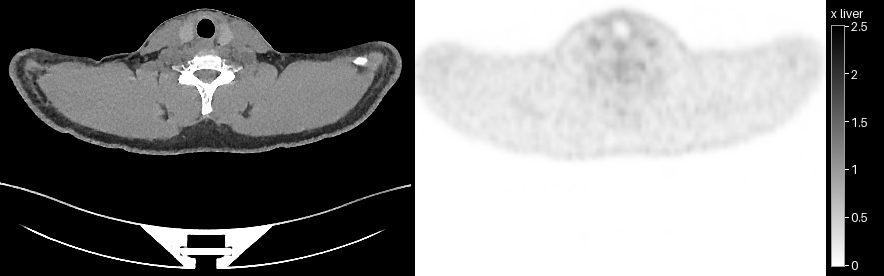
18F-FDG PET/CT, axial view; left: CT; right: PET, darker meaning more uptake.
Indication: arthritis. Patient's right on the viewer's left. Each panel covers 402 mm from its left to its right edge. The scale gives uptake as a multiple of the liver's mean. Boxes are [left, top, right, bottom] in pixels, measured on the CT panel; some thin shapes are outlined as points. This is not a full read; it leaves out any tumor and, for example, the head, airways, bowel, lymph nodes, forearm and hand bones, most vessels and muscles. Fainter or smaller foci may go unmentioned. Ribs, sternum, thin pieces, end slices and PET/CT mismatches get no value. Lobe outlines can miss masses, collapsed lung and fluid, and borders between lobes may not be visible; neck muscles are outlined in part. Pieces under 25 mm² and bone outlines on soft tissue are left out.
Lower neck.
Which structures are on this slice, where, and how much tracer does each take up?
Anatomy and uptake:
Left thyroid lobe: [217, 25, 231, 44]
Right thyroid lobe: [180, 23, 194, 40]
Left deep back muscles (part): [213, 87, 241, 118]; mean uptake 0.3 times the liver's
Right deep back muscles (part): [170, 87, 198, 117]; mean uptake 0.3 times the liver's
Left clavicle: [348, 55, 371, 67]
Cervical vertebra: outline 200,52 213,52 225,60 226,66 241,66 241,70 234,72 231,82 214,89 208,111 203,111 199,91 193,85 180,83 180,78 193,77 202,86 211,86 223,72 202,68 189,73 187,67 182,71 172,68; mean uptake 0.6 times the liver's